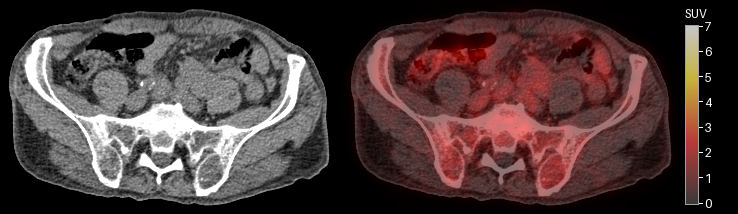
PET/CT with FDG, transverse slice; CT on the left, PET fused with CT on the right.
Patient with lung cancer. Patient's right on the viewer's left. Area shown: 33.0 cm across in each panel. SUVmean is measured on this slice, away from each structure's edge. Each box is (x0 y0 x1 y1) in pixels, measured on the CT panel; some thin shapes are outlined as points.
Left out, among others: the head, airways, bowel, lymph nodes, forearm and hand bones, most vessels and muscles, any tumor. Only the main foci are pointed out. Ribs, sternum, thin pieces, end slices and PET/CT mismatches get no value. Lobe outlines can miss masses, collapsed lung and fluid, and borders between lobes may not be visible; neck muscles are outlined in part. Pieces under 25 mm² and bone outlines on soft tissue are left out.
Pelvic level.
[{"structure": "left iliac artery", "location": "(177 77 194 88)"}, {"structure": "right iliac artery", "location": "(138 78 154 91)"}, {"structure": "left iliac vein", "location": "(174 89 202 113)", "uptake": "SUVmean 1.8"}, {"structure": "right iliac vein", "location": "(126 91 144 110)", "uptake": "SUVmean 1.7"}, {"structure": "left deep back muscles", "location": "(165 172 190 194)", "uptake": "SUVmean 0.7"}, {"structure": "right deep back muscles", "location": "(125 168 153 191)", "uptake": "SUVmean 0.6"}, {"structure": "left gluteus maximus", "location": "(226 155 287 191)", "uptake": "SUVmean 0.6"}, {"structure": "right gluteus maximus", "location": "(48 145 93 184)", "uptake": "SUVmean 0.5"}, {"structure": "left gluteus medius", "location": "outline 308,91 319,100 319,111 307,136 275,148 245,167 235,168 241,149 255,135 290,120", "uptake": "SUVmean 0.6"}, {"structure": "right gluteus medius", "location": "outline 20,86 30,89 76,129 87,141 88,154 78,153 41,131 24,110 18,97", "uptake": "SUVmean 0.6"}, {"structure": "left psoas", "location": "(201 78 239 110)", "uptake": "SUVmean 0.7"}, {"structure": "left iliacus", "location": "outline 285,81 284,99 270,116 244,125 235,125 229,120 232,115 252,106 270,103 278,96", "uptake": "SUVmean 0.7"}, {"structure": "right iliopsoas", "location": "(52 71 127 114)", "uptake": "SUVmean 0.7"}, {"structure": "left ilium", "location": "outline 289,54 304,59 293,106 239,146 223,183 208,194 198,194 194,187 195,172 224,141 228,133 226,127 249,128 281,106 288,87", "uptake": "SUVmean 1.7"}, {"structure": "right ilium", "location": "outline 43,37 53,39 45,70 55,95 78,115 101,115 99,127 122,161 116,187 102,183 95,172 91,147 79,125 45,99 28,79 26,62 32,45", "uptake": "SUVmean 1.6"}, {"structure": "sacrum", "location": "(100 103 227 164) and outline 143,154 158,169 170,166 178,158 182,167 179,170 169,170 162,173 158,182 158,174 154,170 146,165 139,164", "uptake": "SUVmean 1.8"}]